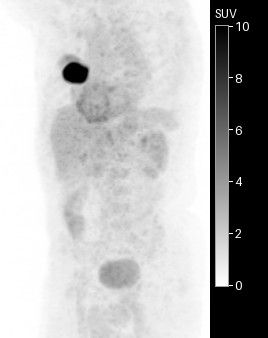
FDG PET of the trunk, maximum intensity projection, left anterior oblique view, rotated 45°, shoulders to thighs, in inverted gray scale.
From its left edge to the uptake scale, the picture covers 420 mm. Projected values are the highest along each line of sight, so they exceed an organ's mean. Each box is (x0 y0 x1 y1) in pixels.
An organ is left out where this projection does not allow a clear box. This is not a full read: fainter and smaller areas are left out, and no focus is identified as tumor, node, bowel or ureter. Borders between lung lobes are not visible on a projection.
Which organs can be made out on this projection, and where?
Heart, (66 73 137 125), peak SUV 5.3 in this picture. The liver is at (46 104 115 188), projected value about SUV 2.5. Spleen (130 106 181 134): projected value about SUV 1.9. The right kidney is at (82 122 118 185), peak SUV 4.5 in this picture. The left kidney is at (133 127 171 185), peak SUV 4.4 in this picture. Urinary bladder (98 259 139 290): peak SUV 4.3 in this picture.
Increased uptake in the chest, right of the midline covers (61 60 91 85) (peak over SUV 10, where the scale ends).